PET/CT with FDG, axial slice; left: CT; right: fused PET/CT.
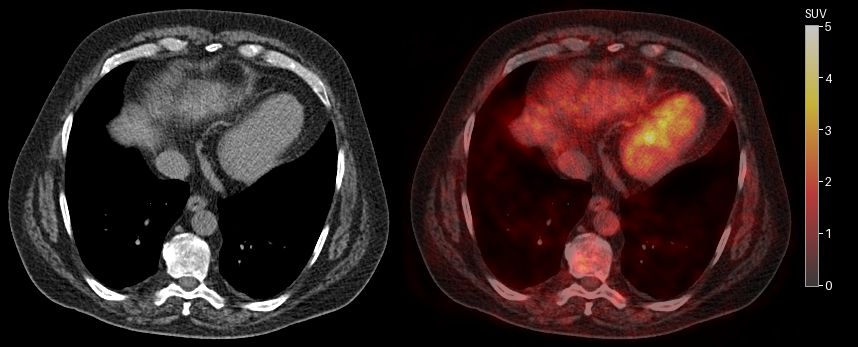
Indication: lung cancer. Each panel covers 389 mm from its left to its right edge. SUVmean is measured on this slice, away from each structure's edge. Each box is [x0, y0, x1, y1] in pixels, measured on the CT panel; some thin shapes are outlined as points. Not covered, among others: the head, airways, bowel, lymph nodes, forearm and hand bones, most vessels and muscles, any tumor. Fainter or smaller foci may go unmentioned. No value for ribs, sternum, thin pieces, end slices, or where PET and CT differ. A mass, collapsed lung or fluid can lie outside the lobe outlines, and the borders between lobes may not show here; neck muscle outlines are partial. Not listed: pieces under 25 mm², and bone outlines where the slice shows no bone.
Lower chest and upper abdomen.
[{"structure": "liver", "location": "[113, 111, 152, 143] and [184, 84, 220, 114]"}, {"structure": "left lower lobe", "location": "[220, 166, 336, 297]", "uptake": "SUVmean 0.3"}, {"structure": "right lower lobe", "location": "[67, 128, 186, 288]", "uptake": "SUVmean 0.4"}, {"structure": "right middle lobe", "location": "[70, 63, 131, 140]", "uptake": "SUVmean 0.4"}, {"structure": "left upper lobe", "location": "[283, 123, 336, 170]"}, {"structure": "myocardium", "location": "[220, 94, 305, 182]", "uptake": "SUVmean 2.0"}, {"structure": "left ventricle", "location": "[260, 101, 296, 139]", "uptake": "SUVmean 2.5"}, {"structure": "right ventricle", "location": "[216, 84, 259, 111]"}, {"structure": "aorta", "location": "[192, 211, 217, 236]", "uptake": "SUVmean 1.3"}, {"structure": "inferior vena cava", "location": "[155, 151, 189, 179]", "uptake": "SUVmean 1.2"}, {"structure": "left deep back muscles", "location": "[193, 301, 240, 324]", "uptake": "SUVmean 0.7"}, {"structure": "right deep back muscles", "location": "[132, 300, 180, 317]", "uptake": "SUVmean 0.8"}, {"structure": "vertebrae (parts of two levels)", "location": "[155, 238, 222, 307] and [183, 301, 189, 314]", "uptake": "SUVmean 1.4"}, {"structure": "right ribs", "location": "[101, 63, 108, 74] and [63, 115, 71, 154] and [61, 194, 71, 237] and [87, 278, 125, 299]"}, {"structure": "left ribs", "location": "[315, 86, 329, 107] and [335, 152, 343, 190] and [309, 228, 326, 267] and [243, 297, 285, 310]"}]